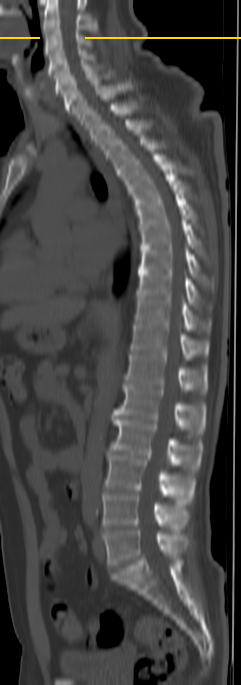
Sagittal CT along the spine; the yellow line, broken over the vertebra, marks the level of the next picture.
The line crosses the C3 vertebral body.
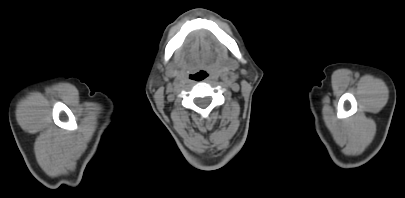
Axial CT, soft-tissue window.
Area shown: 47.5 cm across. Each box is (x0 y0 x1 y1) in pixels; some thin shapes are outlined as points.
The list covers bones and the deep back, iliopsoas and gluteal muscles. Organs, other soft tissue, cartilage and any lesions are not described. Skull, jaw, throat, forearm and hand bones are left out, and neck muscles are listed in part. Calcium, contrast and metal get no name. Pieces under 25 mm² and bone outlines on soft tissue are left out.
Structures:
C3 vertebra: (180 82 224 117)
Left humerus: (337 93 356 118)
Right humerus: (53 103 76 129)